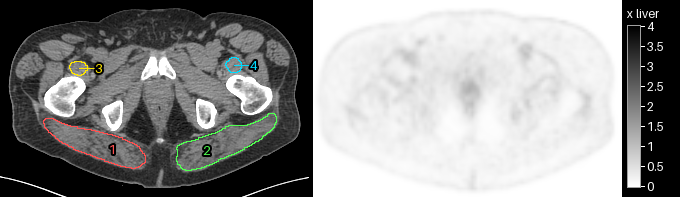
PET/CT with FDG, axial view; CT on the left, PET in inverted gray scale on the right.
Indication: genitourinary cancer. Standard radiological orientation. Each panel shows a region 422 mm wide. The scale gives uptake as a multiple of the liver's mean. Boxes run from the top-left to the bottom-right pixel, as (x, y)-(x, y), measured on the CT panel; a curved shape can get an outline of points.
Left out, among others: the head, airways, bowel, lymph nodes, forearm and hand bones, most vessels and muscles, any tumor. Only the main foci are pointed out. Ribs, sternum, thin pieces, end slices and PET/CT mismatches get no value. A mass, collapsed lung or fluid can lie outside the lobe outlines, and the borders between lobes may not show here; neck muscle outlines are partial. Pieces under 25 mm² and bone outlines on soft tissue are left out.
Pelvic level.
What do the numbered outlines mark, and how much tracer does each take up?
1: right gluteus maximus, mean uptake 0.2 times the liver's
2: left gluteus maximus, mean uptake 0.2 times the liver's
3: right iliopsoas, mean uptake 0.3 times the liver's
4: left iliopsoas, mean uptake 0.3 times the liver's
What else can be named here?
Left ischium: (196, 99)-(216, 128); mean uptake 0.5 times the liver's
Left pubic body: (159, 56)-(174, 79); mean uptake 0.6 times the liver's
Right ischium: (103, 100)-(122, 130); mean uptake 0.4 times the liver's
Right pubic bone: (141, 57)-(157, 81); mean uptake 0.6 times the liver's
Coccyx or lowest sacrum: (158, 139)-(162, 142)
Left femur: (226, 74)-(271, 114); mean uptake 0.3 times the liver's
Right femur: (44, 76)-(85, 116); mean uptake 0.3 times the liver's